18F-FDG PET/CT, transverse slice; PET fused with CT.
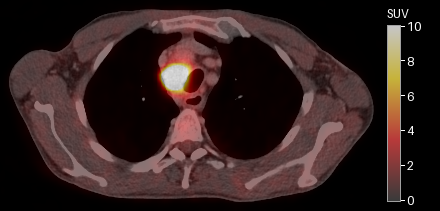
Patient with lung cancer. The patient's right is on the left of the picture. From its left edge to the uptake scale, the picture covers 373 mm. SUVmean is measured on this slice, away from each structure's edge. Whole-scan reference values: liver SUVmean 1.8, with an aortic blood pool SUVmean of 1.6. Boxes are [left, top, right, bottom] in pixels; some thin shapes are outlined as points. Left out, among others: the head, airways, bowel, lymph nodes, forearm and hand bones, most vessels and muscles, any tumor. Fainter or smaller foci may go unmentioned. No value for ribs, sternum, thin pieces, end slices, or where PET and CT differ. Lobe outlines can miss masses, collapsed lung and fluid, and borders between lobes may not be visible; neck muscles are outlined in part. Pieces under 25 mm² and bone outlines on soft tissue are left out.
Chest.
Upper lobe of the left lung [202, 39, 302, 158] and [196, 34, 211, 44]: mean SUV 0.3, well below the liver. The upper lobe of the right lung is at [84, 31, 178, 160], mean SUV 0.3, well below the liver. Left paraspinal muscles, [192, 164, 220, 184], mean SUV 0.9. Right paraspinal muscles [155, 164, 181, 184]: mean SUV 0.6. The left scapula is at outline 329,121 339,121 342,127 329,134 323,142 311,167 315,182 300,186 298,179 302,166 295,164 285,168 285,173 272,173 251,188 247,187 252,179 306,154 313,147 320,127, mean SUV 1.0. The right scapula is at outline 36,102 52,107 57,136 85,169 104,178 104,185 88,176 74,175 65,170 72,167 71,159 53,134 49,117 35,107. Sternum: [162, 15, 220, 35]. Vertebrae (parts of two levels) [172, 110, 201, 143] and [170, 148, 183, 158] and [192, 148, 205, 156] and [196, 151, 205, 158] and [153, 159, 174, 172] and [210, 161, 223, 167] and [182, 165, 191, 187]: mean SUV 2.2. Right ribs: [93, 44, 112, 70] and [76, 102, 86, 126] and [92, 142, 112, 161] and [133, 142, 170, 171]. Left ribs at [220, 18, 249, 36] and [276, 47, 292, 67] and [303, 93, 312, 113] and [279, 127, 298, 150].
A focus of increased uptake lies in the chest, near the midline, at [157, 55, 195, 101]; peak above the display maximum of SUV 10.